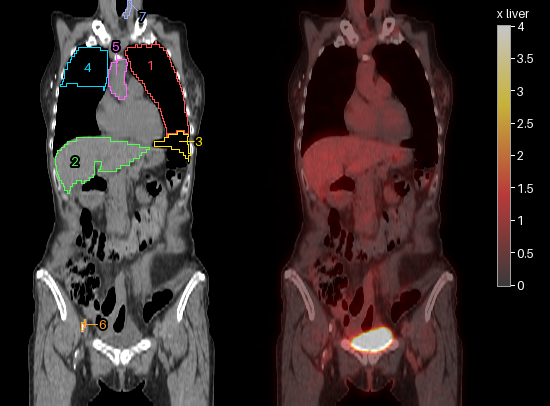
FDG PET/CT, coronal reformat; left: CT; right: fused PET/CT.
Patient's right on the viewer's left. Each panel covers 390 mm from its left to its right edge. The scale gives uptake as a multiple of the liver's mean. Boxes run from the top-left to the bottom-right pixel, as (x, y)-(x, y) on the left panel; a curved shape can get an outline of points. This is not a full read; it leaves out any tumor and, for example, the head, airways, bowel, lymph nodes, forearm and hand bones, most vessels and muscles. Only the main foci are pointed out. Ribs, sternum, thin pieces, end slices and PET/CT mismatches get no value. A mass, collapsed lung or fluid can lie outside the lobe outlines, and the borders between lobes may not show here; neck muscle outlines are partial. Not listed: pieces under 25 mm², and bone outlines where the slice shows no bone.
The plane lies in the front part of the trunk.
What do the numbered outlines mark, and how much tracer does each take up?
1: upper lobe of the left lung, about 0.2 x liver
2: liver, here 0.9 times the whole liver's mean
3: lower lobe of the left lung, about 0.2 x liver
4: upper lobe of the right lung, about 0.2 x liver
5: aorta, about 0.7 x liver
6: right external iliac or femoral artery
7: left lobe of the thyroid
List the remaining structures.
Bladder: (108, 328)-(141, 349); peak above the display maximum of 4 x liver
Gallbladder: (70, 181)-(80, 196)
Lower lobe of the right lung: outline (70, 125) (79, 125) (80, 128) (88, 128) (89, 131) (99, 131) (99, 133) (80, 133) (79, 136) (71, 136) (70, 140) (64, 140) (61, 146) (53, 152) (56, 131) (62, 131) (63, 128) (69, 128)
Middle lobe of the right lung: (55, 84)-(102, 130); about 0.2 x liver
Pancreas: (108, 166)-(140, 199); about 0.7 x liver
Stomach with its contents: (137, 147)-(164, 168); about 0.7 x liver
Right lobe of the thyroid: (111, 0)-(117, 18)
Heart muscle: outline (140, 97) (141, 100) (150, 100) (151, 103) (155, 103) (162, 119) (162, 136) (159, 137) (159, 140) (154, 140) (153, 143) (144, 143) (143, 140) (136, 140) (129, 127) (128, 106) (133, 100) (139, 100)
Right atrium: (95, 91)-(117, 130); about 0.7 x liver
Left ventricle: (135, 106)-(159, 136); about 0.6 x liver
Right ventricle: (111, 103)-(132, 140); about 0.6 x liver
Left external iliac or femoral artery: (156, 322)-(160, 327)
Left external iliac or femoral vein: (153, 328)-(158, 336)
Right external iliac or femoral vein: (84, 328)-(87, 336)
Portal or splenic vein: (97, 162)-(100, 165)
Pulmonary trunk: (127, 78)-(143, 99); about 0.7 x liver
Left gluteus medius: (193, 303)-(201, 321)
Right gluteus medius: (40, 297)-(45, 314)
Left gluteus minimus: (187, 290)-(198, 321)
Right gluteus minimus: (43, 284)-(55, 318)
Left iliopsoas muscle: (161, 300)-(184, 355); about 0.4 x liver
Right iliopsoas muscle: (56, 297)-(79, 355); about 0.4 x liver
Left iliac bone: outline (196, 272) (200, 272) (203, 275) (203, 280) (195, 283) (190, 290) (180, 321) (177, 321) (178, 306) (189, 281)
Left pubis: outline (141, 340) (149, 340) (149, 346) (146, 349) (140, 349) (139, 352) (135, 352) (134, 355) (130, 356) (126, 364) (122, 364) (120, 358) (122, 350) (137, 347); about 0.8 x liver
Right iliac bone: outline (37, 272) (47, 272) (54, 281) (65, 306) (65, 318) (62, 318) (60, 314) (59, 306) (53, 296) (53, 290) (41, 277) (37, 277); about 0.4 x liver
Right pubis: (93, 340)-(118, 364); about 1.1 x liver
Left clavicle: (131, 19)-(146, 40)
Right clavicle: (92, 22)-(109, 43)
Right ribs: (86, 34)-(96, 46) and (70, 47)-(74, 55) and (61, 72)-(63, 77) and (56, 87)-(58, 96) and (53, 106)-(56, 111) and (52, 122)-(55, 130) and (50, 141)-(52, 149) and (53, 169)-(58, 186)
Left ribs: (149, 34)-(155, 43) and (168, 50)-(170, 55) and (177, 72)-(179, 80) and (183, 91)-(185, 96) and (186, 106)-(189, 115) and (190, 125)-(192, 133) and (190, 144)-(192, 155) and (184, 175)-(189, 186)